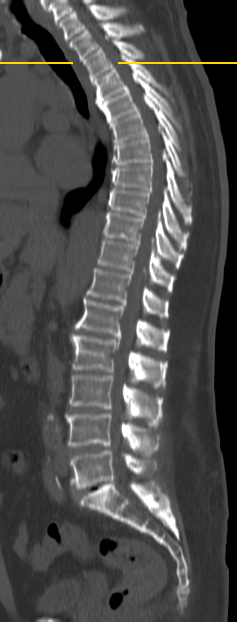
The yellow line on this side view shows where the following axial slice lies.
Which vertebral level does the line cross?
The slice is at T3.
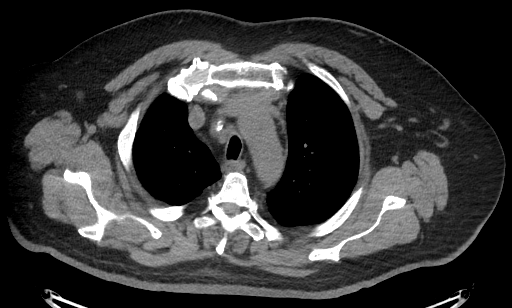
Axial CT, soft-tissue window.
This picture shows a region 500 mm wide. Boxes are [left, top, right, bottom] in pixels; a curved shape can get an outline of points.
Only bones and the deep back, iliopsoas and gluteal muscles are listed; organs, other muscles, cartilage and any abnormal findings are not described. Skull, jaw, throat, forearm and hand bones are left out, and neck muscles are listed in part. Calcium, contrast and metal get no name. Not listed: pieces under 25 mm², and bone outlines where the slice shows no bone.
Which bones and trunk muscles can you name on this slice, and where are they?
[{"structure": "T3 vertebra", "location": "[216, 173, 251, 206] and [217, 236, 226, 253] and [214, 214, 226, 222]"}, {"structure": "part of T4", "location": "outline 244,212 249,217 244,223 257,226 262,232 260,239 255,239 245,231 243,223 237,222 234,226 224,223 227,218 232,219 and [195, 218, 211, 226] and [213, 207, 224, 216]"}, {"structure": "left 2nd rib", "location": "outline 311,67 321,69 333,78 345,94 349,107 330,86 314,73"}, {"structure": "left 3rd rib", "location": "outline 357,192 358,196 350,212 335,228 318,236 310,235"}, {"structure": "left 4th rib", "location": "[250, 204, 280, 239]"}, {"structure": "right 1st rib", "location": "[166, 68, 192, 100]"}, {"structure": "right 2nd rib", "location": "[118, 116, 135, 169]"}, {"structure": "right 3rd rib", "location": "[154, 206, 183, 220]"}, {"structure": "right 4th rib", "location": "[208, 200, 212, 209]"}, {"structure": "sternum", "location": "[209, 62, 274, 87]"}, {"structure": "right clavicle", "location": "[202, 89, 215, 99]"}, {"structure": "left scapula", "location": "outline 388,196 402,199 403,205 384,211 371,230 346,241 337,259 312,259 309,256 315,249 334,247 368,230 376,222"}, {"structure": "right scapula", "location": "outline 67,170 88,174 92,195 102,207 116,215 131,214 147,221 160,232 159,236 155,237 144,223 128,216 110,219 98,239 82,235 80,229 96,220 96,212 85,189 65,179"}, {"structure": "left deep back muscles", "location": "[229, 232, 265, 258]"}, {"structure": "right deep back muscles", "location": "[186, 223, 219, 250]"}]